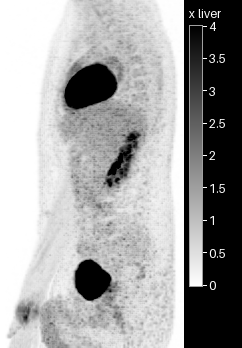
FDG PET maximum intensity projection (MIP), lateral view, front of the body on the left, from the shoulders to the upper thighs; darker means more uptake.
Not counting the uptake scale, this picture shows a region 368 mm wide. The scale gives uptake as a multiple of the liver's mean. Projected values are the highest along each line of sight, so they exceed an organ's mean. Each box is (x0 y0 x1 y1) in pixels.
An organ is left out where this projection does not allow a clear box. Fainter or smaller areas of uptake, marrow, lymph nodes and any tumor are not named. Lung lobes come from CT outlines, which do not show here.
| Structure | Location | Uptake |
|---|---|---|
| heart | (57 54 126 118) | peak above 4 times the liver's mean, the top of the scale |
| urinary bladder | (72 258 118 302) | peak above 4 times the liver's mean, the top of the scale |
| kidney region | (97 124 145 196) | peak above 4 times the liver's mean, the top of the scale |
Focal uptake in or next to an arm or hand, at (17 306 30 323): peak uptake 3.8 times the liver's mean.